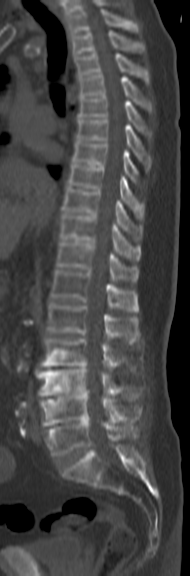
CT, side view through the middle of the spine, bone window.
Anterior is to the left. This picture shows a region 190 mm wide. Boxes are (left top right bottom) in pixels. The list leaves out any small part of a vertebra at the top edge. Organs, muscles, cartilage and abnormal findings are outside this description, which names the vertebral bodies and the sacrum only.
Vertebral bodies, top to bottom:
C7: (63 0 80 11) (cut by the top edge)
T1: (69 15 86 32)
T2: (72 36 92 53)
T3: (75 57 98 74)
T4: (80 76 104 95)
T5: (81 99 107 116)
T6: (78 121 107 140)
T7: (75 144 107 164)
T8: (69 168 102 188)
T9: (64 191 99 212)
T10: (61 216 96 239)
T11: (57 243 94 266)
T12: (53 271 89 297)
L1: (48 304 86 332)
L2: (47 339 85 365)
L3: (43 369 85 395)
L4: (43 396 86 424)
L5: (48 421 89 453)
Sacrum and coccyx: (61 444 158 554)